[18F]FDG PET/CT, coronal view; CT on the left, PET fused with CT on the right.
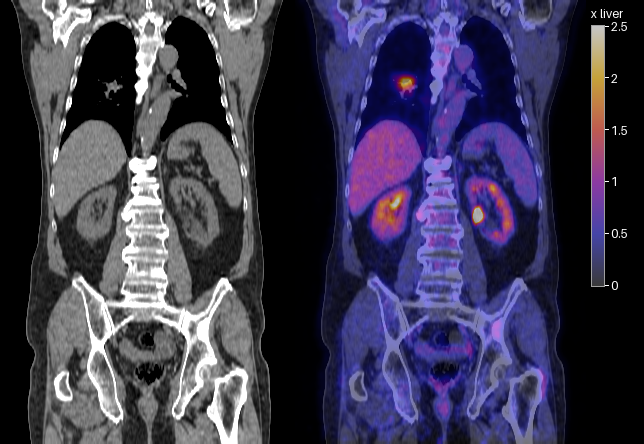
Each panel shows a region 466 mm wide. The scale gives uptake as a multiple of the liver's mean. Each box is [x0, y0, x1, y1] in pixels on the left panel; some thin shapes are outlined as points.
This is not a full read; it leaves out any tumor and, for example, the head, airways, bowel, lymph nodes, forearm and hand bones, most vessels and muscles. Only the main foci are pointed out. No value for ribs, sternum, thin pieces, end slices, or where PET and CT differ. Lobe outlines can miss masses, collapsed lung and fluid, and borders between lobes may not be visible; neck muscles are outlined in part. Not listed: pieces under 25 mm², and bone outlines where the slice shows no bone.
The plane lies in the back part of the trunk.
Structures:
- Left adrenal gland: [164, 166, 167, 174]
- Left kidney: [169, 178, 218, 246]; mean uptake 1.1 times the liver's
- Right kidney: [77, 188, 116, 240]; mean uptake 1.3 times the liver's
- Liver: [54, 122, 127, 218]; here 1.0 times the whole liver's mean
- Left lower lobe: [161, 84, 231, 140]; mean uptake 0.3 times the liver's
- Right lower lobe: [61, 56, 136, 155]; mean uptake 0.3 times the liver's
- Left upper lobe: [165, 16, 220, 99]; mean uptake 0.2 times the liver's
- Right upper lobe: [78, 22, 135, 77]; mean uptake 0.2 times the liver's
- Spleen: outline 191,122 207,122 208,125 211,125 221,134 223,140 230,147 241,184 239,205 229,205 226,197 219,190 218,178 213,177 211,174 207,159 202,155 202,144 198,140 192,140 191,137 188,140 179,140 175,146 169,149 169,141 172,140 172,134 178,128 190,125; mean uptake 0.7 times the liver's
- Stomach: [167, 144, 190, 158]
- Aorta: [141, 94, 170, 155] and [159, 44, 177, 68]; mean uptake 0.7 times the liver's
- Portal and splenic vein: [196, 169, 201, 174]
- Pulmonary artery: [174, 72, 183, 83]
- Left deep back muscles: [153, 0, 170, 15]; mean uptake 0.5 times the liver's
- Right deep back muscles: [128, 0, 144, 18]; mean uptake 0.6 times the liver's
- Left gluteus medius: [218, 291, 249, 362]; mean uptake 0.4 times the liver's
- Right gluteus medius: [48, 288, 84, 365]; mean uptake 0.4 times the liver's
- Left gluteus minimus: outline 211,319 217,319 215,340 224,356 224,365 219,362 207,334
- Left psoas: outline 166,216 169,216 174,225 189,275 189,302 194,303 198,297 209,297 209,302 200,312 193,312 190,306 186,302 182,302 174,293 168,268 170,225 166,221; mean uptake 0.3 times the liver's
- Right psoas: [103, 216, 125, 290]; mean uptake 0.3 times the liver's
- Left ilium, acetabulum and ischium: outline 221,278 227,278 232,290 227,290 223,294 215,312 212,313 209,319 207,337 216,362 214,365 209,365 206,371 203,372 202,387 199,387 192,394 184,406 183,415 180,418 174,418 172,406 179,396 181,372 188,349 185,335 180,330 183,313 190,313 191,316 198,316 199,313 204,313 213,299 213,294; mean uptake 0.4 times the liver's
- Right hip bone: outline 79,275 95,294 99,294 102,297 103,309 110,325 111,334 104,341 103,349 113,372 116,399 121,406 122,418 119,421 112,421 101,409 97,388 92,384 87,371 92,344 84,300 79,291 73,287 73,278 78,278; mean uptake 0.4 times the liver's
- Sacrum: [105, 300, 182, 334]; mean uptake 0.3 times the liver's
- Left clavicle: [197, 0, 209, 8]
- Right clavicle: [80, 0, 92, 2]
- Left femur: [200, 366, 246, 443]; mean uptake 0.2 times the liver's
- Right femur: [54, 372, 71, 402]
- Left humerus: [224, 0, 256, 24]; mean uptake 0.1 times the liver's
- Right humerus: [43, 0, 66, 21]; mean uptake 0.2 times the liver's
- Left scapula: [224, 13, 239, 30] and [205, 0, 215, 15]; mean uptake 0.4 times the liver's
- Right scapula: [53, 3, 90, 46]; mean uptake 0.5 times the liver's
- Vertebrae (parts of 13 levels): [146, 0, 151, 8] and [139, 13, 162, 21] and [132, 19, 161, 40] and [137, 41, 158, 58] and [136, 56, 154, 71] and [138, 72, 147, 77] and [141, 81, 144, 83] and [133, 159, 139, 162] and [133, 163, 154, 180] and [127, 184, 160, 208] and [128, 209, 164, 227] and [126, 231, 166, 252] and [125, 256, 165, 277] and [122, 281, 167, 299]; mean uptake 0.6 times the liver's
- Right ribs: [94, 16, 132, 27] and [81, 34, 89, 46] and [135, 38, 138, 43] and [74, 56, 80, 68] and [70, 78, 75, 90] and [66, 97, 71, 112] and [60, 122, 64, 133] and [54, 147, 57, 162] and [51, 184, 53, 196] and [52, 222, 55, 230]
- Left ribs: [163, 22, 171, 30] and [208, 34, 217, 46] and [216, 56, 221, 65] and [219, 75, 224, 87] and [221, 97, 226, 105] and [226, 116, 233, 127] and [232, 134, 237, 146] and [241, 166, 246, 177] and [244, 197, 246, 208]
Increased uptake in or close to the left kidney lies at [177, 206, 187, 221]; peak above 2.5 times the liver's mean, the top of the scale. Increased uptake in or close to the right kidney lies at [95, 197, 105, 208]; peak above 2.5 times the liver's mean, the top of the scale.
Focal uptake in the right lung field, in or next to the right lower lobe, at [103, 78, 118, 90]: peak uptake 2.3 times the liver's mean.